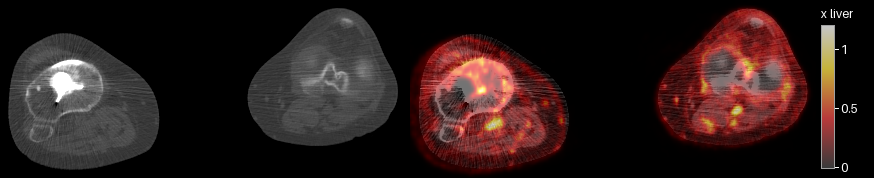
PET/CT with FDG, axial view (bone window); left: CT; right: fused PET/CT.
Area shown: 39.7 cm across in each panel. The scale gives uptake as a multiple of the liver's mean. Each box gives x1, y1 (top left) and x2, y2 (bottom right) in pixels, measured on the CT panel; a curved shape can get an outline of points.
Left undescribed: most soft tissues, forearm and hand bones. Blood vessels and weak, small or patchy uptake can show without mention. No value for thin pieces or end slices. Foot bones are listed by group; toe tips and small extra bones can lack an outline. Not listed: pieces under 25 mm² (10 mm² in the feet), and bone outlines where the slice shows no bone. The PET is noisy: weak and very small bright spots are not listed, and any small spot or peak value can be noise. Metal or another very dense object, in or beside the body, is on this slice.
Knee region.
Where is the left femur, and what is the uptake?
At x1=352 y1=55 x2=373 y2=84 and x1=299 y1=48 x2=319 y2=71; mean uptake 0.1 times the liver's.
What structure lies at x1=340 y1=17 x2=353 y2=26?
Left patella.
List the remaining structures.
Right tibia: x1=25 y1=58 x2=104 y2=124; mean uptake 0.3 times the liver's
Right fibula: x1=28 y1=121 x2=52 y2=141; mean uptake 0.1 times the liver's
Left tibia: x1=296 y1=56 x2=366 y2=96; mean uptake 0.2 times the liver's